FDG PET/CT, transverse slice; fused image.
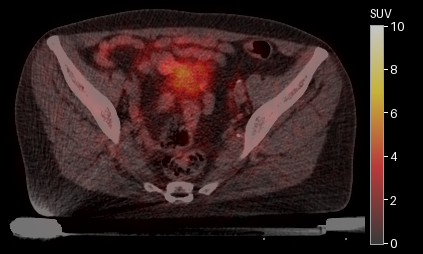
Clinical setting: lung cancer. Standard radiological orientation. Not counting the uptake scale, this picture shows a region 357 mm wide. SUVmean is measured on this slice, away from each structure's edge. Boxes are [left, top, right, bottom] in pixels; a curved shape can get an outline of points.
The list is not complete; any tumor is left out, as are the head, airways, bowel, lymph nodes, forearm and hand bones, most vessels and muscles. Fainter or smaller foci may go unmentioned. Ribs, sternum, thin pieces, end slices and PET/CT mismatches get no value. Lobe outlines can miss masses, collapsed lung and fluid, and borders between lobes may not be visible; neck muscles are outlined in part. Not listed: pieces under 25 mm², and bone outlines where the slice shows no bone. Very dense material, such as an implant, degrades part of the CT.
Pelvic level.
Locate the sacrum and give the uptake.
At [145, 182, 193, 202] and [198, 182, 217, 195]; SUVmean about 0.6.
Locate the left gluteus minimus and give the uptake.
Outline 322,63 327,63 328,75 316,95 284,121 278,122 283,112 308,88 312,74; SUVmean about 0.6.
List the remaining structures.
Left gluteus maximus: outline 315,137 322,140 321,150 310,170 301,178 251,195 234,198 221,195 221,188 226,183 266,160 299,151; SUVmean about 0.6
Right gluteus minimus: outline 48,52 53,56 63,81 88,109 91,119 84,118 52,81 44,65 44,56; SUVmean about 0.7
Left ilium: outline 315,48 325,49 327,56 314,69 301,96 274,120 267,133 241,158 246,126 252,114 306,70; SUVmean about 1.0
Right ilium: outline 52,36 57,36 60,47 80,75 113,105 119,122 117,142 101,130 88,106 64,78 60,62 48,45; SUVmean about 1.1
Left iliopsoas: outline 305,52 310,54 310,62 304,71 273,98 262,104 254,102 246,90 249,77 267,77 284,71; SUVmean about 0.7
Right gluteus maximus: outline 46,123 81,151 111,163 131,177 139,183 142,195 128,198 69,178 49,144 44,130; SUVmean about 0.5
Left external iliac vein: [234, 88, 245, 102]
Right iliopsoas: [71, 52, 124, 99]; SUVmean about 0.8
Left external iliac artery: [235, 80, 242, 88]
Right external iliac vein: [125, 80, 133, 95]
Right gluteus medius: outline 35,65 42,66 56,95 102,139 102,147 97,150 86,147 44,115 35,98 32,82; SUVmean about 0.7
Left gluteus medius: outline 331,76 339,82 339,91 328,118 296,144 269,151 266,146 275,132 300,109 313,102; SUVmean about 0.7
Further areas of uptake in the abdomen or pelvis: [167, 64, 201, 92] and [197, 65, 202, 72]; highest among them: peak SUV 5.5 in this picture.